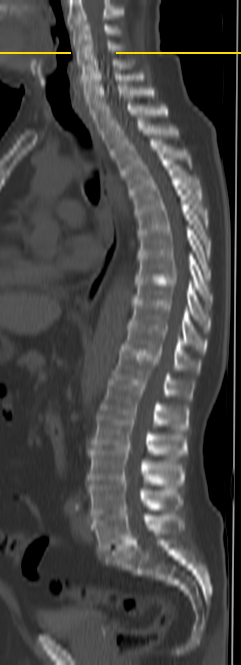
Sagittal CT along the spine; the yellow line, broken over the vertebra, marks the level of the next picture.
The line crosses the C4 vertebral body.
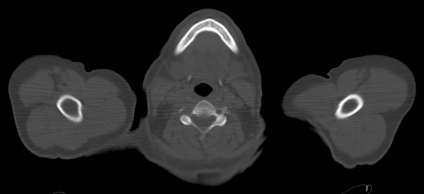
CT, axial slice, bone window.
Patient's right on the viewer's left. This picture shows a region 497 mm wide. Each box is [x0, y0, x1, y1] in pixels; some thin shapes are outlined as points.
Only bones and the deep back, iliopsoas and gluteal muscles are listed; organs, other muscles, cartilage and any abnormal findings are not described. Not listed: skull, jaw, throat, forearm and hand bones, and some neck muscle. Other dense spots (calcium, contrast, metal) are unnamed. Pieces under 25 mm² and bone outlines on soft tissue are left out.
[{"structure": "C4 vertebra", "location": "outline 202,100 218,108 225,107 228,111 224,114 225,122 222,125 214,125 204,134 203,140 200,139 200,130 208,127 216,117 192,113 and [180, 118, 196, 127]"}, {"structure": "part of C5", "location": "[181, 115, 189, 118]"}, {"structure": "left humerus", "location": "[335, 92, 364, 118]"}, {"structure": "right humerus", "location": "[56, 93, 81, 122]"}]